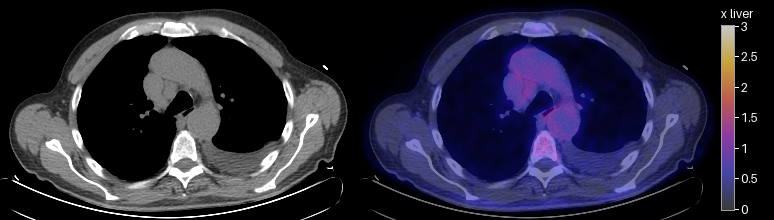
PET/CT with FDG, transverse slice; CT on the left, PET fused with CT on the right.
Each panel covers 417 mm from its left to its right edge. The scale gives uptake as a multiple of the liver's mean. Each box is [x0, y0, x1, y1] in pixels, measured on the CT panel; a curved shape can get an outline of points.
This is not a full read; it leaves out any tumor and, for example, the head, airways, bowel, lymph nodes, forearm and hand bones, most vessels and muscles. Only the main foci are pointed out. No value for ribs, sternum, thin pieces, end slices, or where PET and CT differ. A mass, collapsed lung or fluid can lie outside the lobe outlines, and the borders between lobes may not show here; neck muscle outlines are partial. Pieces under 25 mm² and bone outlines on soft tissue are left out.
Thoracic level.
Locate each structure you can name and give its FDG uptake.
Outlined structures:
Lower lobe of the right lung: outline 173,122 175,133 169,144 166,160 152,174 145,178 128,180 119,178 108,170 143,153; about 0.3 x liver
Upper lobe of the left lung: [173, 36, 286, 141]; about 0.2 x liver
Upper lobe of the right lung: [77, 35, 175, 167]; about 0.2 x liver
Aorta: [151, 49, 210, 89] and [187, 106, 219, 139]; about 0.8 x liver
Left paraspinal muscles: [189, 176, 217, 193]; about 0.4 x liver
Right paraspinal muscles: [155, 178, 180, 195]; about 0.4 x liver
Left scapula: outline 310,114 316,115 317,119 305,131 301,146 290,163 277,175 275,185 256,190 270,181 292,158 298,148 306,117
Right scapula: outline 51,140 59,142 78,173 100,185 117,198 107,199 101,188 80,177 71,168 62,153 47,146 46,143
Sternum: [161, 22, 193, 36]
Vertebra: [171, 132, 196, 162] and [170, 167, 202, 186]; about 1.0 x liver
Right ribs: [120, 33, 126, 38] and [72, 88, 80, 109] and [73, 131, 82, 148] and [88, 160, 102, 176] and [164, 163, 169, 173]
Left ribs: [224, 30, 246, 44] and [283, 83, 292, 105] and [282, 123, 291, 141] and [259, 152, 276, 171]